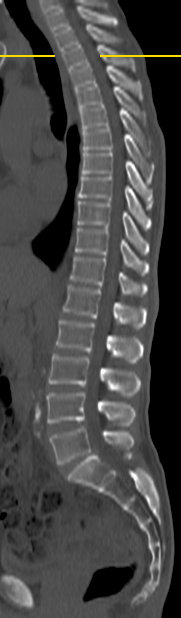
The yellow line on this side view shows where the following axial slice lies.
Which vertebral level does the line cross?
Level: T3.
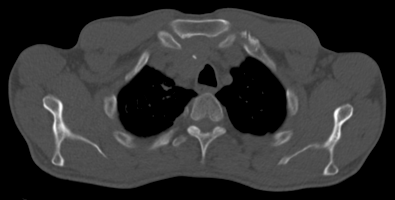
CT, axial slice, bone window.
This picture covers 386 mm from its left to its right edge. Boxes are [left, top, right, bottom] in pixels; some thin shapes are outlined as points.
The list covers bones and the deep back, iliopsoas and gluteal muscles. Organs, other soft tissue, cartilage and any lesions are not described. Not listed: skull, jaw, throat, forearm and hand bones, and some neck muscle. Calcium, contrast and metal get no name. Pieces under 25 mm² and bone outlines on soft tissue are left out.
The T3 vertebra is at [191, 93, 222, 120] and outline 188,127 189,129 198,127 199,131 203,133 221,127 225,132 217,135 207,144 203,157 200,141 194,135 189,134. Part of T4: [172, 136, 185, 145]. The left rib 1 is at outline 248,35 258,41 265,55 274,64 274,71 262,60 246,51 245,46 249,43. The left rib 2 is at [286, 90, 296, 114]. The left rib 3 is at [272, 132, 291, 145]. Right rib 1 at [125, 52, 148, 80]. Right rib 2 at [105, 96, 116, 117]. Right rib 3: [114, 132, 134, 146]. Right rib 4 at [152, 129, 175, 146]. The sternum is at [168, 19, 230, 38]. Left clavicle: [219, 33, 236, 47]. The right clavicle is at [157, 28, 180, 48]. Left scapula: outline 343,103 350,104 353,113 342,124 341,138 333,153 337,172 323,173 329,161 329,153 323,148 309,147 280,163 307,145 322,142 331,131 334,109. The right scapula is at outline 49,94 62,101 69,127 99,150 83,140 67,138 60,146 63,164 52,162 53,116 42,104 43,98. Left paraspinal muscles: [209, 138, 241, 163]. Right paraspinal muscles: [168, 138, 198, 162].